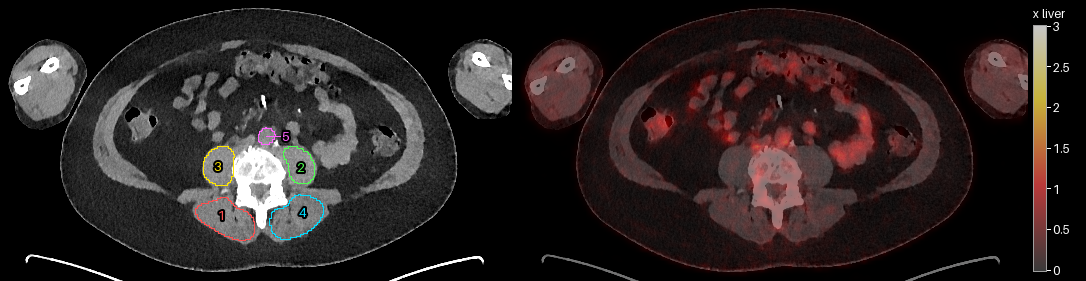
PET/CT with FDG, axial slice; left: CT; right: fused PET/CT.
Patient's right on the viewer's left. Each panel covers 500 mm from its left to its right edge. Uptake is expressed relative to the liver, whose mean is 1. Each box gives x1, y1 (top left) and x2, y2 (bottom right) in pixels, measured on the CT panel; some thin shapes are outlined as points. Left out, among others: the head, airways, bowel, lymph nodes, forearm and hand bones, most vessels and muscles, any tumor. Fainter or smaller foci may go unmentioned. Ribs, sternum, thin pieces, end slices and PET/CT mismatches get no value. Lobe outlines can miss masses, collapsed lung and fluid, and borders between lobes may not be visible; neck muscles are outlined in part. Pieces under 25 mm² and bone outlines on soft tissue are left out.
Abdomen.
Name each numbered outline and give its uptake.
1: right deep back muscles, mean uptake 0.2 times the liver's
2: left psoas, mean uptake 0.1 times the liver's
3: right psoas, mean uptake 0.1 times the liver's
4: left deep back muscles, mean uptake 0.2 times the liver's
5: aorta, mean uptake 0.8 times the liver's
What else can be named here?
Inferior vena cava: x1=241 y1=137 x2=252 y2=145
Vertebrae (parts of two levels): x1=234 y1=149 x2=287 y2=207 and x1=244 y1=195 x2=280 y2=228; mean uptake 0.4 times the liver's